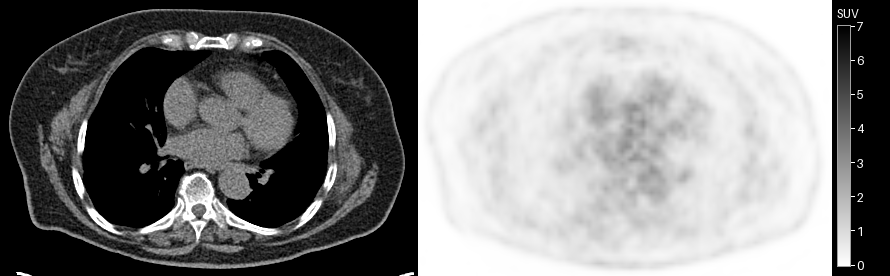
PET/CT with FDG, axial view; left: CT; right: PET, darker meaning more uptake.
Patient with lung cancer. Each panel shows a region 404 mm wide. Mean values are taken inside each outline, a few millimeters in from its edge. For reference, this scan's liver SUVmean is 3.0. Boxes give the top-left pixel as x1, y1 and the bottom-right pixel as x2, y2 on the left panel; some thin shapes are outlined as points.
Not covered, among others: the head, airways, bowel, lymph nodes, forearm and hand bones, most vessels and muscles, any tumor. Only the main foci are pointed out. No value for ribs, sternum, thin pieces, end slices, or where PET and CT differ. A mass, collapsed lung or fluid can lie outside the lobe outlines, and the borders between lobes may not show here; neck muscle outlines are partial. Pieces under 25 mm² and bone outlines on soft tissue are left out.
Chest.
Left lower lobe x1=227 y1=160 x2=325 y2=227: SUVmean 0.8, well below the liver. Right lower lobe x1=84 y1=153 x2=183 y2=227: SUVmean 0.7, well below the liver. The right middle lobe is at x1=84 y1=48 x2=208 y2=158, SUVmean 0.6, well below the liver. Left upper lobe, x1=264 y1=51 x2=328 y2=164, SUVmean 0.5, well below the liver. Myocardium, x1=240 y1=93 x2=294 y2=150, SUVmean 1.2, well below the liver. Left atrium, x1=176 y1=127 x2=244 y2=164, SUVmean 2.2, below the liver. The right atrium is at x1=162 y1=77 x2=197 y2=127, SUVmean 2.0, below the liver. Left ventricle at x1=256 y1=110 x2=278 y2=133. The right ventricle is at x1=210 y1=70 x2=268 y2=107, SUVmean 1.7, below the liver. The aorta is at x1=198 y1=97 x2=232 y2=127 and x1=218 y1=168 x2=251 y2=198, SUVmean 2.4, below the liver. Left deep back muscles x1=202 y1=225 x2=244 y2=243: SUVmean 0.8. Right deep back muscles, x1=155 y1=225 x2=192 y2=244, SUVmean 1.1. Sternum: x1=192 y1=37 x2=228 y2=48. The vertebrae (parts of two levels) are at x1=181 y1=174 x2=224 y2=226 and x1=190 y1=220 x2=206 y2=236, SUVmean 1.7. Right ribs at x1=78 y1=122 x2=86 y2=152 and x1=73 y1=170 x2=83 y2=198 and outline 179,199 183,203 183,209 169,225 158,229 142,230 171,213 177,206 and x1=88 y1=210 x2=121 y2=233. The left ribs are at x1=327 y1=114 x2=334 y2=147 and x1=324 y1=165 x2=335 y2=190 and outline 215,199 235,217 256,227 268,228 275,232 261,233 231,224 214,207 and x1=295 y1=202 x2=320 y2=229.